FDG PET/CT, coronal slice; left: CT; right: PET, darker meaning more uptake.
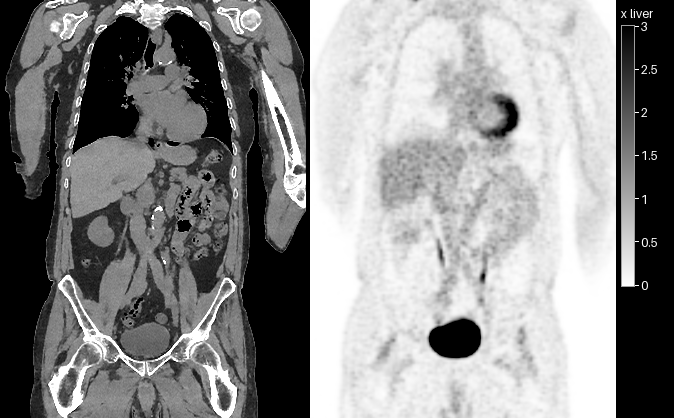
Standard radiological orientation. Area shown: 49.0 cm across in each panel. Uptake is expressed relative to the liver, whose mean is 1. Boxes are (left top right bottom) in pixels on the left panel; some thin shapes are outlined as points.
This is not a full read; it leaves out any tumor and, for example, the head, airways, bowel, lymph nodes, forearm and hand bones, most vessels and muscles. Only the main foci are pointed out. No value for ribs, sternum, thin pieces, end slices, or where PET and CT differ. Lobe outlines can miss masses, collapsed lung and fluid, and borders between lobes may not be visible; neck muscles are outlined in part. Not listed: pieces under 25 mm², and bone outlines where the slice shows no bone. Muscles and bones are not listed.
The plane lies in the middle of the trunk.
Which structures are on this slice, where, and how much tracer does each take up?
Structures:
- Bladder: (121 323 168 356); peak above the display maximum of 3 x liver
- Right kidney: (87 217 113 246)
- Liver: (70 135 154 217); here 1.0 times the whole liver's mean
- Lower lobe of the left lung: outline 207,129 222,130 229,134 231,149 224,140 215,135 203,135 204,131 and (169 141 176 144)
- Lower lobe of the right lung: (73 114 136 152) and (150 140 152 143); about 0.3 x liver
- Middle lobe of the right lung: (79 89 136 122); about 0.2 x liver
- Upper lobe of the left lung: (166 14 230 133); about 0.2 x liver
- Upper lobe of the right lung: (83 16 146 94); about 0.2 x liver
- Pancreas: (136 183 154 207) and (172 166 185 179); about 0.7 x liver
- Stomach with its contents: (160 145 196 163); about 0.8 x liver
- Heart muscle: outline 188,103 195,103 205,111 205,128 194,139 171,139 166,134 167,129 177,135 186,135 191,133 198,124 199,116 197,111 188,107 186,105; about 2.6 x liver
- Left atrium: (140 91 183 128); about 1.1 x liver
- Right atrium: (140 115 151 128); about 0.9 x liver
- Left ventricle: (169 106 198 134); about 1.4 x liver
- Aorta: (151 206 164 234) and (155 48 174 62); about 0.8 x liver
- Left iliac artery: (161 253 172 289)
- Right iliac artery: (134 283 146 296)
- Left iliac vein: outline 151,254 160,263 165,286 176,302 176,323 173,322 170,305 153,277 149,263; about 0.8 x liver
- Right iliac vein: outline 142,258 144,258 143,279 127,304 124,304 121,308 122,299 128,292; about 0.9 x liver
- IVC: (129 212 146 246) and (132 125 152 152); about 0.8 x liver
- Portal or splenic vein: (169 171 173 179)
- Pulmonary artery: (129 65 178 90); about 0.9 x liver
There is a focus of increased uptake at the edge of the left iliac artery (peak above the display maximum of 3 x liver), at (170 273 174 281). A focus of increased uptake lies at the edge of the right psoas muscle, at (129 249 131 258); up to 2.4 x liver.